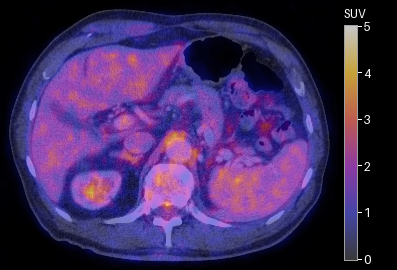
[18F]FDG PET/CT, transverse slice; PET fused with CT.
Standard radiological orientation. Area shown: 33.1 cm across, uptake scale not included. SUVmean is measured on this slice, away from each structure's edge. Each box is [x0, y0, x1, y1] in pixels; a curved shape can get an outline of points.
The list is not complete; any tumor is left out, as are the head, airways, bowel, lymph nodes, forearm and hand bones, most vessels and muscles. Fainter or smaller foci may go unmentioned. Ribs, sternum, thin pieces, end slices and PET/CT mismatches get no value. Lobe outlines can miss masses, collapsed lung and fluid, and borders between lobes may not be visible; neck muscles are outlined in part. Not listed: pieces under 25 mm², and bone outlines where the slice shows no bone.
Abdomen.
Right adrenal at [113, 151, 142, 164]. Gallbladder at [51, 105, 93, 130]. Right kidney [71, 171, 121, 208]: mean SUV 2.4, above the liver. Liver, [31, 45, 181, 201], mean SUV 2.0. Pancreas [160, 85, 222, 141] and [234, 146, 253, 156]: mean SUV 1.5, below the liver. Spleen, [207, 139, 307, 221], mean SUV 2.2, similar to the liver. Stomach with its contents, [179, 34, 244, 85], mean SUV 0.3, well below the liver. The aorta is at [165, 137, 192, 162], mean SUV 2.2, similar to the liver. IVC [123, 132, 153, 153]: mean SUV 1.9, similar to the liver. The portal or splenic vein is at [113, 114, 133, 128] and [202, 125, 215, 147] and [243, 157, 267, 164] and [217, 149, 232, 159], mean SUV 2.2, similar to the liver. The left paraspinal muscles are at [174, 223, 247, 248], mean SUV 0.8. Right paraspinal muscles, [86, 225, 162, 245], mean SUV 0.8. The vertebra is at [145, 165, 192, 213] and [153, 217, 181, 245], mean SUV 2.2. Right ribs at [30, 102, 35, 119] and [26, 157, 35, 176] and [107, 206, 143, 222] and [56, 209, 72, 221]. Left ribs: [294, 82, 304, 94] and [307, 115, 312, 131] and [302, 169, 312, 187] and [192, 208, 229, 225] and [267, 212, 281, 224].